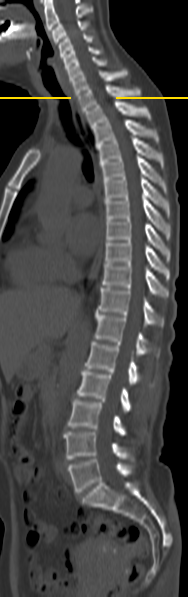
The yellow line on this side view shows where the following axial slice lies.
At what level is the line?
The line crosses the T1 vertebral body.
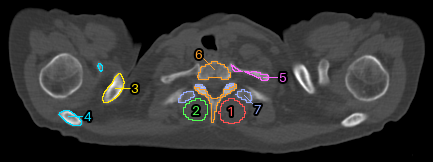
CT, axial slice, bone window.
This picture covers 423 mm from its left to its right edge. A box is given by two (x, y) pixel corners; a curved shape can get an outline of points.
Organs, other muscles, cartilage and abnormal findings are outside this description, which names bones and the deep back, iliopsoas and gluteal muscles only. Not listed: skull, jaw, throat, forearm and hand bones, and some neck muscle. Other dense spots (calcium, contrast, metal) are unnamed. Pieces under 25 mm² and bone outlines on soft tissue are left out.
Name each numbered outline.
1: left deep back muscles
2: right deep back muscles
3: right clavicle
4: right scapula
5: left 1st rib
6: T1 vertebra
7: T2 vertebra
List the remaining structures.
Left 2nd rib: (247, 87)-(267, 100)
Right 1st rib: (161, 68)-(194, 82)
Right 2nd rib: (162, 89)-(184, 104)
Left clavicle: (293, 63)-(316, 93)
Left humerus: (345, 54)-(388, 102)
Right humerus: (39, 52)-(82, 99)
Left scapula: (316, 61)-(329, 89) and (342, 112)-(367, 127)